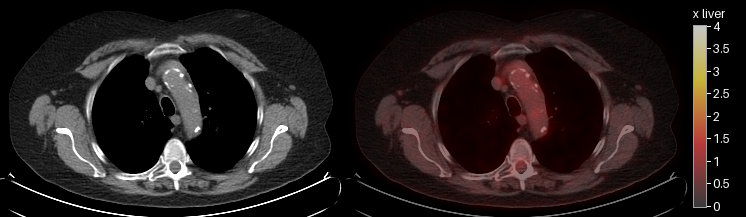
[18F]FDG PET/CT, axial slice; left: CT; right: fused PET/CT.
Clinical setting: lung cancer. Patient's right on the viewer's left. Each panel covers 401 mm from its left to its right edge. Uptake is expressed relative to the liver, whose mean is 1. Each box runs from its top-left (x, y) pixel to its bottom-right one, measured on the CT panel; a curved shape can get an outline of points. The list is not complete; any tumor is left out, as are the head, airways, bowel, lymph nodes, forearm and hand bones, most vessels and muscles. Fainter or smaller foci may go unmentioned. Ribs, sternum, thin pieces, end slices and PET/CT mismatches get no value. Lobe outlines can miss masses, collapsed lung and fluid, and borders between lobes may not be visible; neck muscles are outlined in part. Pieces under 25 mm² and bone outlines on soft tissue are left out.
Chest.
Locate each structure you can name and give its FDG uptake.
[{"structure": "left lower lobe", "location": "(188, 150) to (231, 171)"}, {"structure": "left upper lobe", "location": "(181, 49) to (256, 163)", "uptake": "mean uptake 0.2 times the liver's"}, {"structure": "right upper lobe", "location": "(93, 57) to (171, 172)", "uptake": "mean uptake 0.2 times the liver's"}, {"structure": "aorta", "location": "(167, 72) to (201, 134)", "uptake": "mean uptake 0.7 times the liver's"}, {"structure": "left deep back muscles", "location": "(180, 176) to (205, 189)", "uptake": "mean uptake 0.3 times the liver's"}, {"structure": "right deep back muscles", "location": "(148, 178) to (172, 189)"}, {"structure": "left scapula", "location": "(248, 125) to (286, 172)"}, {"structure": "right scapula", "location": "outline (58, 128) (66, 128) (70, 131) (75, 150) (78, 154) (104, 173) (104, 175) (97, 176) (93, 174) (93, 168) (75, 153) (70, 136) (66, 133) (58, 132)"}, {"structure": "sternum", "location": "(149, 44) to (184, 56)"}, {"structure": "vertebrae (parts of two levels)", "location": "(164, 139) to (184, 158) and outline (184, 151) (184, 164) (191, 173) (179, 178) (165, 175) (153, 180) (149, 179) (151, 175) (164, 167) (165, 159) (175, 158) and (173, 178) to (178, 188)"}, {"structure": "right ribs", "location": "(106, 57) to (120, 75) and (87, 91) to (94, 120) and (93, 144) to (104, 162) and outline (162, 158) (162, 163) (144, 179) (123, 179) (119, 177) (123, 173) (137, 174) (146, 172)"}, {"structure": "left ribs", "location": "(217, 51) to (225, 57) and (243, 68) to (254, 88) and (257, 108) to (262, 124) and (247, 139) to (258, 156) and (187, 157) to (190, 163)"}]